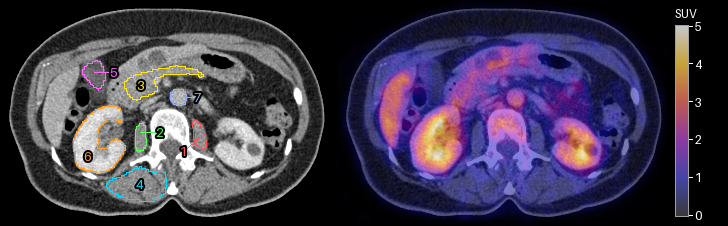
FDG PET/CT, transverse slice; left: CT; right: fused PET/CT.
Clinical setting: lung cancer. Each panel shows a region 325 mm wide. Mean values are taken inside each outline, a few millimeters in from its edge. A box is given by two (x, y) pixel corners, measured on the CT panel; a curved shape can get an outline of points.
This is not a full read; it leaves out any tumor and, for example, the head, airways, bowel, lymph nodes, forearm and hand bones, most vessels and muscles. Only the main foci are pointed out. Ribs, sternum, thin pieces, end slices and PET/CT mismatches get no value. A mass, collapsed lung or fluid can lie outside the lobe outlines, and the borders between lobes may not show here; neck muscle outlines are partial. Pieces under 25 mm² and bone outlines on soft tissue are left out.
Abdomen.
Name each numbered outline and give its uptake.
1: left psoas, SUVmean 0.7
2: right psoas, SUVmean 0.8
3: pancreas, SUVmean 1.8
4: right deep back muscles, SUVmean 0.7
5: gallbladder
6: right kidney, SUVmean 3.3
7: aorta, SUVmean 2.3
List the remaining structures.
Left kidney: (215, 117)-(263, 168); SUVmean 3.0
Liver: (42, 66)-(78, 145) and (141, 45)-(206, 57); SUVmean 2.7
Stomach: (129, 49)-(245, 82); SUVmean 1.1
Inferior vena cava: (141, 98)-(152, 107)
Left deep back muscles: (181, 161)-(240, 201); SUVmean 0.7
Vertebrae (parts of two levels): outline (161, 109) (174, 109) (183, 114) (188, 125) (189, 147) (212, 159) (196, 157) (192, 161) (194, 168) (189, 168) (181, 157) (176, 157) (182, 151) (181, 141) (177, 137) (164, 137) (157, 148) (165, 157) (161, 157) (157, 164) (152, 165) (148, 159) (130, 164) (152, 148) (150, 123) (155, 112) and (169, 183)-(177, 193); SUVmean 2.2
Right ribs: (52, 148)-(60, 164) and (82, 172)-(95, 177)
Left ribs: (293, 89)-(300, 102) and (286, 138)-(291, 153) and (252, 171)-(263, 177)
On PET there is increased uptake at (94, 150)-(105, 159) and (98, 120)-(104, 127), in or next to the right kidney (brightest of these: peak SUV 4.9 in this picture).